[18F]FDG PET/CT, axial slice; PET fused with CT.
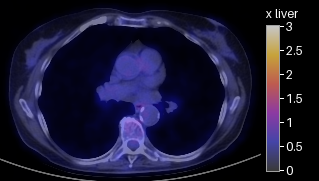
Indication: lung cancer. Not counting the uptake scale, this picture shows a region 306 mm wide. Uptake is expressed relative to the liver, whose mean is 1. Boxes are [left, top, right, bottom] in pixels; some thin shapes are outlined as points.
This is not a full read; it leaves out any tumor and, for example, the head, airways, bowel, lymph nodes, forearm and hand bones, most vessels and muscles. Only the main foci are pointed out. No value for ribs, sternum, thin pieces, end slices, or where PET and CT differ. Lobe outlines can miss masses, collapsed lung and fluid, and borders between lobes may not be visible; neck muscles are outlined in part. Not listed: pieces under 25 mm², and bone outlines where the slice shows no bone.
Chest.
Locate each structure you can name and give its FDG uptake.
Anatomy and uptake:
Left lower lobe: [147, 100, 221, 154]; mean uptake 0.1 times the liver's
Right lower lobe: [51, 102, 133, 158]; mean uptake 0.2 times the liver's
Left upper lobe: [133, 28, 223, 101]; mean uptake 0.1 times the liver's
Right upper lobe: [39, 24, 134, 131]; mean uptake 0.1 times the liver's
Aorta: [116, 56, 140, 77] and [139, 105, 159, 126]; mean uptake 0.6 times the liver's
Pulmonary artery: [139, 50, 160, 72] and [102, 84, 130, 99]; mean uptake 0.6 times the liver's
Left deep back muscles: [135, 157, 159, 168]
Right deep back muscles: [108, 157, 127, 168]
Left scapula: [231, 97, 238, 109]
Right scapula: [20, 100, 32, 116]
Sternum: [119, 16, 145, 26]
Vertebrae (parts of two levels): [110, 118, 156, 160] and [128, 155, 136, 162]
Right ribs: [65, 30, 79, 43] and [41, 58, 50, 70] and [36, 83, 41, 98] and [38, 112, 48, 136] and outline 117,144 116,149 109,158 104,161 90,164 81,164 77,161 78,159 94,159 99,157 107,153
Left ribs: [185, 34, 198, 44] and [209, 54, 217, 64] and [220, 72, 226, 86] and [218, 101, 226, 125] and [155, 148, 201, 161]